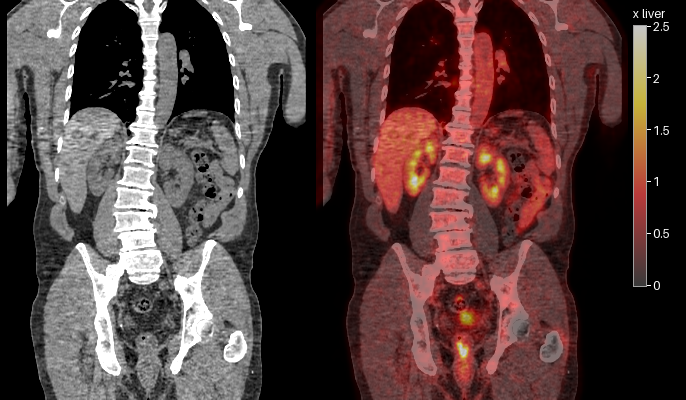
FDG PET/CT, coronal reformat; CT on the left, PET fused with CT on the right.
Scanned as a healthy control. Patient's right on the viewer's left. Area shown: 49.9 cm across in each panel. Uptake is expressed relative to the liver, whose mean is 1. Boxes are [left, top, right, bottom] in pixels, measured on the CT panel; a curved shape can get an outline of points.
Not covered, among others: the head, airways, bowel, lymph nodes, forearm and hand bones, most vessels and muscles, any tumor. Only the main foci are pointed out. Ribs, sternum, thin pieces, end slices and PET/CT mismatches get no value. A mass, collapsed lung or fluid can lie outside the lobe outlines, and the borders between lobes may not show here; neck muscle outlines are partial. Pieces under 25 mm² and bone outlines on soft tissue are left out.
The plane lies in the back part of the trunk.
On this slice:
Left kidney: [160, 148, 193, 207]; mean uptake 1.3 times the liver's
Right kidney: [88, 139, 120, 197]; mean uptake 1.5 times the liver's
Liver: [58, 108, 120, 214]; here 1.0 times the whole liver's mean
Left lower lobe: [169, 59, 234, 122]; mean uptake 0.3 times the liver's
Right lower lobe: [69, 42, 142, 125]; mean uptake 0.3 times the liver's
Left upper lobe: [160, 0, 230, 80]; mean uptake 0.2 times the liver's
Right upper lobe: [73, 1, 139, 83]; mean uptake 0.2 times the liver's
Pancreas: [184, 144, 191, 150]
Spleen: [211, 126, 237, 175] and [185, 113, 205, 116]; mean uptake 0.8 times the liver's
Stomach: [171, 129, 179, 135]
Aorta: [155, 34, 177, 128]; mean uptake 0.8 times the liver's
Pulmonary artery: [182, 53, 189, 62]
Left gluteus maximus: [221, 371, 241, 399] and [239, 295, 248, 318]; mean uptake 0.2 times the liver's
Right gluteus maximus: [46, 297, 84, 399]; mean uptake 0.3 times the liver's
Left gluteus medius: [208, 248, 246, 327]; mean uptake 0.3 times the liver's
Right gluteus medius: [51, 249, 87, 324]; mean uptake 0.3 times the liver's
Left gluteus minimus: outline 204,277 207,277 207,288 220,311 224,322 223,326 218,324 204,296 204,284 202,283; mean uptake 0.4 times the liver's
Left iliopsoas: outline 154,182 176,221 180,234 180,254 184,255 197,246 201,248 199,263 189,274 185,274 179,269 176,261 164,250 157,238 157,205 152,198 155,191; mean uptake 0.2 times the liver's
Right psoas: [85, 183, 117, 270]; mean uptake 0.2 times the liver's
Left ilium, acetabulum and ischium: outline 207,240 213,240 215,245 203,270 199,291 211,317 208,323 199,325 201,336 198,342 189,346 182,356 178,370 172,374 169,363 171,359 179,354 183,330 183,308 185,307 177,288 178,280 179,277 192,277 197,272 202,264 202,253; mean uptake 0.5 times the liver's
Right ilium and ischium: outline 77,243 83,245 93,270 97,274 106,277 107,286 111,292 111,296 107,300 106,310 109,324 111,325 114,357 120,368 119,374 110,374 101,367 96,354 97,337 94,330 96,300 94,299 94,287 83,263 82,256 75,247; mean uptake 0.4 times the liver's
Sacrum: [106, 267, 121, 294] and [130, 274, 157, 283] and [175, 277, 177, 283]; mean uptake 0.5 times the liver's
Left femur: [224, 331, 246, 362] and [197, 319, 212, 336]; mean uptake 0.1 times the liver's
Left scapula: outline 223,0 242,0 240,3 240,18 243,22 249,23 249,30 240,30 237,10 231,3; mean uptake 0.4 times the liver's
Right scapula: outline 58,0 68,1 69,3 76,0 70,3 61,15 59,36 49,37 49,29 56,29 58,27 60,13 63,8 63,4
Vertebrae (parts of 15 levels): [136, 0, 160, 21] and [141, 22, 157, 37] and [143, 38, 156, 52] and [144, 53, 154, 65] and [144, 67, 154, 78] and [140, 81, 153, 93] and [136, 97, 153, 109] and [131, 111, 154, 126] and [127, 127, 156, 146] and [124, 147, 154, 166] and [118, 167, 153, 188] and [115, 188, 151, 209] and [113, 211, 152, 231] and [119, 229, 154, 250] and [112, 251, 161, 273]; mean uptake 0.7 times the liver's
Right ribs: [127, 4, 137, 11] and [80, 9, 89, 20] and [71, 26, 79, 39] and [69, 45, 75, 56] and [68, 66, 72, 78] and [65, 86, 70, 100] and [63, 110, 67, 125] and [57, 139, 61, 151] and [55, 170, 57, 181]
Left ribs: [202, 0, 206, 2] and [159, 3, 165, 12] and [213, 13, 221, 24] and [223, 34, 229, 46] and [229, 56, 234, 65] and [233, 76, 237, 88] and [235, 100, 239, 113] and [235, 123, 239, 138] and [240, 155, 243, 167] and [238, 188, 242, 197]
Increased uptake in or close to the left kidney lies at [166, 155, 172, 160] and [177, 188, 179, 191]; brightest of these: peak uptake 2.4 times the liver's mean. Increased uptake in or close to the right kidney lies at [94, 176, 101, 187]; peak above 2.5 times the liver's mean, the top of the scale.
There is also increased uptake at [142, 344, 150, 355] (peak above 2.5 times the liver's mean, the top of the scale), outside the named organs. Uptake is also increased at [147, 315, 151, 318] (peak uptake 2.1 times the liver's mean).